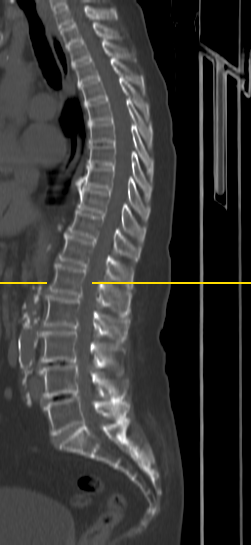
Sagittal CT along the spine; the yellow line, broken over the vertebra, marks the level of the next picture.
The line runs through the body of L1.
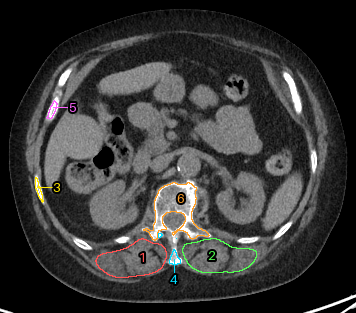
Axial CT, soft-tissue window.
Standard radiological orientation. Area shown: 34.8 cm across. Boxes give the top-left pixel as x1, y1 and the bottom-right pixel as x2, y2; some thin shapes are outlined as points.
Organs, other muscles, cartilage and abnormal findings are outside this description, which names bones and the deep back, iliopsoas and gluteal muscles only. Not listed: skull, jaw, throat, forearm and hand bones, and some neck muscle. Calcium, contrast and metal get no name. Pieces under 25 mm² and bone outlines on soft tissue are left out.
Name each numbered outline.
1: right deep back muscles
2: left deep back muscles
3: right 10th rib
4: T12 vertebra
5: right 9th rib
6: L1 vertebra
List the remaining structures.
Left 10th rib: x1=311 y1=151 x2=316 y2=170
Left 11th rib: x1=274 y1=223 x2=290 y2=238
Left 12th rib: x1=238 y1=238 x2=257 y2=242
Right 11th rib: x1=74 y1=238 x2=90 y2=249
Right 12th rib: x1=115 y1=237 x2=128 y2=242